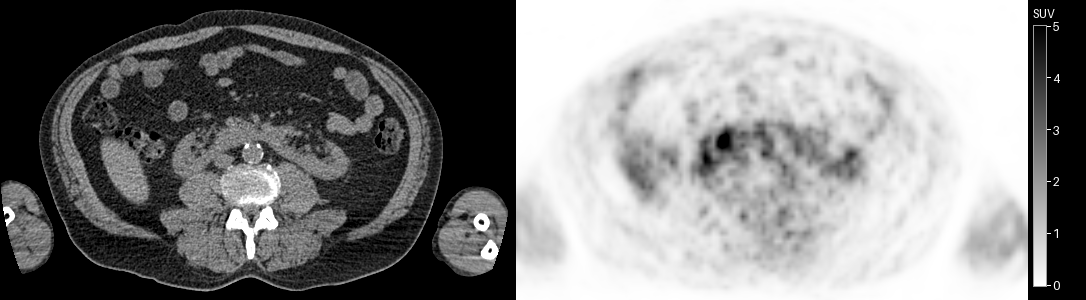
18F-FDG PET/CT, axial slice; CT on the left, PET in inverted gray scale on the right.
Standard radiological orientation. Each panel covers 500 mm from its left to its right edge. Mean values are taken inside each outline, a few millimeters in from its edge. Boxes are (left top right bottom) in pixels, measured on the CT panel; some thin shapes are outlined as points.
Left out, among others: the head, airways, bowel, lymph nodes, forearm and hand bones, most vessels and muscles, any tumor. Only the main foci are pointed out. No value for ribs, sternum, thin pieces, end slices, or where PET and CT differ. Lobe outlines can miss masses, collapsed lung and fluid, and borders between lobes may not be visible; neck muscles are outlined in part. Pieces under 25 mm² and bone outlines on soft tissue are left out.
Abdominal level.
The left kidney is at (297 142 348 178), SUVmean about 2.6. Right kidney, (174 134 194 161), SUVmean about 2.5. The liver is at (101 139 148 203), SUVmean about 2.4. Aorta, (241 144 263 163), SUVmean about 3.0. Inferior vena cava: (214 154 233 167). The left deep back muscles are at (258 222 317 267), SUVmean about 1.3. The right deep back muscles are at (180 222 242 270), SUVmean about 0.8. Left psoas, (278 164 316 210), SUVmean about 1.1. Right psoas (181 171 219 209): SUVmean about 1.5. Vertebrae (parts of two levels) at (261 206 277 227) and (226 208 240 229) and outline 238,216 247,220 247,229 251,230 251,239 254,244 253,256 249,256 246,250 248,234 240,227 232,227 and (255 216 270 229).
On PET there is increased uptake at (187 151 196 165), in or next to the right kidney (peak over SUV 5, where the scale ends).
There is also increased uptake at (200 130 215 150) (peak over SUV 5, where the scale ends).